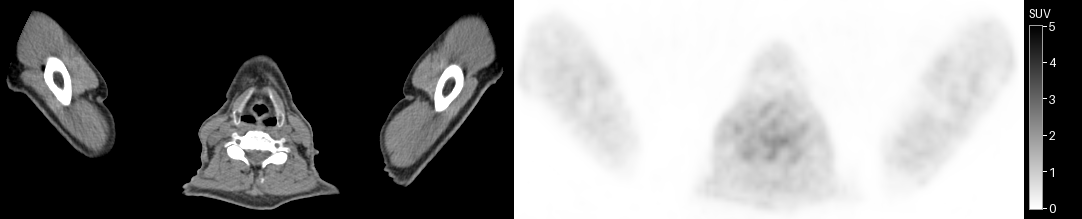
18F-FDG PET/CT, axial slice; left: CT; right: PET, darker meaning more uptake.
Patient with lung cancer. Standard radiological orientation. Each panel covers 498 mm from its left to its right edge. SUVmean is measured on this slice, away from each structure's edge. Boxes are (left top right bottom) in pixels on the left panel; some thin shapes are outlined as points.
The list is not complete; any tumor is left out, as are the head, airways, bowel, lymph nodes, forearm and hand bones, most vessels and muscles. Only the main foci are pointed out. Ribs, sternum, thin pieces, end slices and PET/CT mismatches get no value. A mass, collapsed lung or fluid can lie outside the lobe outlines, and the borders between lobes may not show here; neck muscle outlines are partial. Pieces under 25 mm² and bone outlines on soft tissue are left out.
Middle of the neck.
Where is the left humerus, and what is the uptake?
At (434 64 462 111); SUVmean 0.7.
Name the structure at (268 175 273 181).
Left deep back muscles (part).
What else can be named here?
Cervical vertebrae (parts of two levels): (226 132 288 166) and (231 146 242 154) and (228 147 248 165); SUVmean 1.9
Right humerus: (45 57 71 105); SUVmean 0.8